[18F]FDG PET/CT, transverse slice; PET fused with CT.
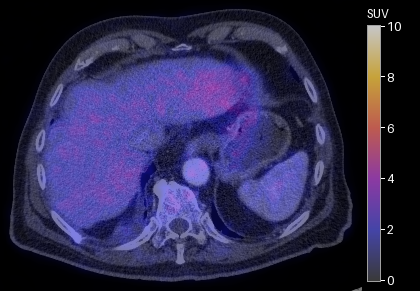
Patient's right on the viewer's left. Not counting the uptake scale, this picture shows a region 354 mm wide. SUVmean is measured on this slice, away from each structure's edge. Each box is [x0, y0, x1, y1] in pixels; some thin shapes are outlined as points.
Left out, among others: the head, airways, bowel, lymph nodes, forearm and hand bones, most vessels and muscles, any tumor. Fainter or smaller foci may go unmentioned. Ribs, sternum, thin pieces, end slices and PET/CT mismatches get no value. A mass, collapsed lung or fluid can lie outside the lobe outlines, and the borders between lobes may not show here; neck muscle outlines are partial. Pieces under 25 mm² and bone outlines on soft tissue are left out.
Abdominal level.
| Structure | Location | Uptake |
|---|---|---|
| liver | [45, 56, 244, 226] | SUVmean 2.3 |
| left lower lobe | [213, 207, 235, 235] | - |
| right lower lobe | [142, 175, 147, 183] | - |
| spleen | [237, 151, 309, 220] | SUVmean 1.8 |
| stomach | [217, 107, 290, 183] | SUVmean 1.6 |
| aorta | [182, 158, 209, 184] | SUVmean 2.3 |
| inferior vena cava | [136, 125, 164, 149] | SUVmean 1.6 |
| left deep back muscles | [187, 242, 246, 261] | SUVmean 1.0 |
| right deep back muscles | [119, 245, 173, 261] | SUVmean 1.0 |
| vertebrae (parts of two levels) | [153, 179, 206, 247] and [176, 244, 184, 263] | SUVmean 2.1 |
| right ribs | [76, 59, 89, 67] and [51, 84, 62, 104] and [36, 130, 44, 149] and [37, 164, 44, 187] and [51, 210, 79, 241] and outline 153,218 157,227 146,240 129,249 116,249 119,245 127,244 141,235 | - |
| left ribs | [304, 78, 316, 101] and [316, 124, 324, 143] and [316, 161, 323, 183] and [282, 211, 309, 235] and [201, 215, 232, 243] | - |